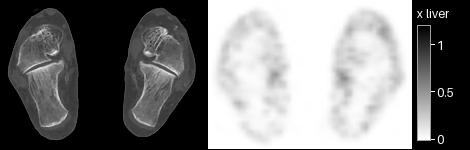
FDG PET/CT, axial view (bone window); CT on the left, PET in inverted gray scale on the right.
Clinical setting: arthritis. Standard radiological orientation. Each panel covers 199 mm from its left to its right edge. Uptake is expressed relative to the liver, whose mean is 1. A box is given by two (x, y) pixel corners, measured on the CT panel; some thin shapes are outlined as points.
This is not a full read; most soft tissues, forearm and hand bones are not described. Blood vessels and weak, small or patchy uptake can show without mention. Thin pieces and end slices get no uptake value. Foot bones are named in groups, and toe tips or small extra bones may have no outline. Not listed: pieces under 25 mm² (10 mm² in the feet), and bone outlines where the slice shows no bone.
Ankle or foot level.
Anatomy and uptake:
Left tarsal bones: (132, 25)-(183, 126); mean uptake 0.1 times the liver's
Right tarsal bones: (17, 25)-(68, 128); mean uptake 0.1 times the liver's